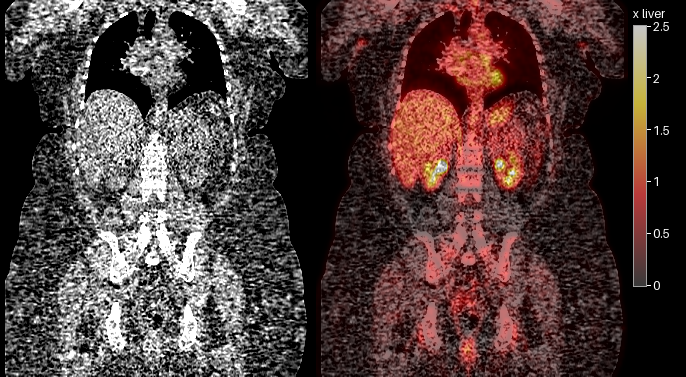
PET/CT with FDG, coronal reformat; left: CT; right: fused PET/CT.
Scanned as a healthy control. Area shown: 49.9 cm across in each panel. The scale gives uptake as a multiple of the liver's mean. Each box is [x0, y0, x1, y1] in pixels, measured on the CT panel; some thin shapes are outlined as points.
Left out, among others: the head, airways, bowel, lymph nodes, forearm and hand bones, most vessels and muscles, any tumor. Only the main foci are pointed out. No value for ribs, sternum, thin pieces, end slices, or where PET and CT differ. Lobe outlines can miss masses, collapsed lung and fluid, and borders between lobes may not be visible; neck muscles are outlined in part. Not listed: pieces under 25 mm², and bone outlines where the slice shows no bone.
The plane lies in the middle of the trunk.
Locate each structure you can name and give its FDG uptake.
The right adrenal is at [135, 136, 139, 143]. Left kidney [170, 139, 207, 188]: about 1.2 x liver. Right kidney, [101, 145, 137, 191], about 1.3 x liver. Liver [76, 91, 142, 188]: here 1.1 times the whole liver's mean. Lower lobe of the left lung, [168, 65, 225, 109], about 0.2 x liver. The lower lobe of the right lung is at [85, 75, 151, 118], about 0.4 x liver. The middle lobe of the right lung is at [88, 62, 132, 80], about 0.3 x liver. Upper lobe of the left lung, [168, 13, 221, 74], about 0.4 x liver. The upper lobe of the right lung is at [91, 15, 137, 62], about 0.3 x liver. Pancreas, [188, 129, 213, 147], about 0.7 x liver. Spleen: [208, 106, 221, 118]. Stomach with its contents, [169, 109, 193, 131], about 1.2 x liver. The left atrium is at [140, 57, 171, 83], about 1.0 x liver. Aorta [154, 98, 166, 122] and [154, 25, 174, 39]: about 0.9 x liver. Pulmonary artery [135, 47, 154, 58] and [164, 43, 179, 50]: about 0.9 x liver. Left gluteus maximus, [211, 255, 242, 376], about 0.2 x liver. The right gluteus maximus is at [60, 260, 89, 376], about 0.2 x liver. Left gluteus medius [194, 239, 213, 294]: about 0.2 x liver. Right gluteus medius, [86, 239, 111, 284] and [80, 283, 87, 301] and [65, 271, 71, 281], about 0.2 x liver. Left psoas muscle [167, 169, 182, 207]: about 0.2 x liver. The right psoas muscle is at [122, 170, 139, 219], about 0.2 x liver. Left iliac bone, [178, 232, 201, 281], about 0.6 x liver. The left pelvic bone is at [177, 304, 196, 348], about 0.6 x liver. Right iliac bone, [98, 232, 126, 282], about 0.6 x liver. Right pelvic bone, [105, 302, 125, 348], about 0.5 x liver. Sacrum [121, 239, 145, 273] and [159, 241, 180, 275] and [145, 251, 159, 265]: about 0.7 x liver. Right humerus at [62, 0, 70, 2]. The left scapula is at [221, 0, 245, 15], about 0.5 x liver. Right scapula, [68, 0, 85, 9], about 0.5 x liver. Vertebrae (parts of six levels) [146, 135, 161, 149] and [141, 151, 166, 168] and [140, 172, 166, 187] and [141, 191, 151, 200] and [157, 192, 163, 200] and [157, 210, 171, 221] and [139, 211, 147, 221] and [127, 224, 149, 240] and [157, 224, 170, 240]: about 0.8 x liver. Right ribs: [120, 13, 126, 17] and [105, 23, 109, 27] and [94, 37, 97, 42] and [87, 50, 91, 55] and [85, 62, 89, 66] and [82, 73, 87, 78] and [80, 85, 84, 91] and [80, 101, 82, 109] and [75, 120, 78, 127] and [72, 144, 74, 150] and [75, 169, 78, 174]. Left ribs at [185, 12, 191, 15] and [204, 22, 209, 25] and [214, 34, 218, 37] and [219, 45, 222, 49] and [221, 56, 224, 62] and [224, 69, 227, 75] and [226, 82, 229, 90] and [227, 98, 229, 105] and [230, 114, 232, 122] and [233, 139, 235, 146] and [232, 164, 234, 169].
Increased uptake in or close to the left kidney lies at [180, 160, 186, 168], [190, 177, 193, 182] and [193, 170, 198, 175]; highest among them: peak above the display maximum of 2.5 x liver. On PET there is increased uptake at [115, 160, 130, 181], in or next to the right kidney (peak above the display maximum of 2.5 x liver).